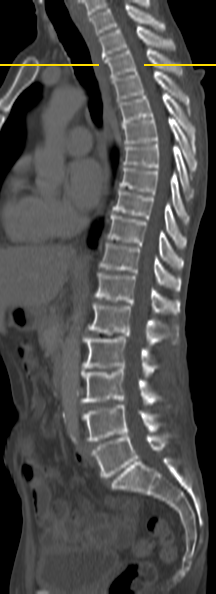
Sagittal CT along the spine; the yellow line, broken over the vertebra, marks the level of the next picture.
The slice is at T3.
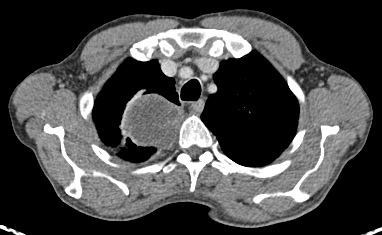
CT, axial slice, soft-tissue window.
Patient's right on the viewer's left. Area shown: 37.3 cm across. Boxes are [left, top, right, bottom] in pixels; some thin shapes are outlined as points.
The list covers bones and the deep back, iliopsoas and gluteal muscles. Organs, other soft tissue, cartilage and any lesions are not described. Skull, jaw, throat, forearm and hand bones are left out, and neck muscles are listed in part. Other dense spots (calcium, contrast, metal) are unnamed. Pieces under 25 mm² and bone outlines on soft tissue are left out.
| Structure | Location |
|---|---|
| T3 vertebra | [179, 116, 210, 147] and outline 179,156 190,162 201,162 202,160 210,159 210,161 202,165 196,174 193,189 191,189 191,183 193,182 191,181 190,170 184,162 177,159 |
| part of T4 | [213, 162, 227, 173] and [200, 153, 212, 159] and [163, 165, 173, 170] and [180, 154, 189, 158] |
| left 1st rib | [229, 36, 250, 58] |
| left 2nd rib | [288, 79, 303, 101] |
| left 3rd rib | [291, 131, 303, 152] |
| left 4th rib | outline 214,144 220,154 243,167 261,170 289,162 284,169 269,176 230,171 213,153 211,147 |
| right 1st rib | [130, 40, 151, 61] |
| right 2nd rib | [80, 94, 92, 118] |
| right 3rd rib | [93, 146, 116, 166] |
| right 4th rib | [139, 161, 165, 172] |
| sternum | [165, 29, 220, 47] |
| left clavicle | [209, 39, 224, 55] |
| right clavicle | [158, 40, 174, 55] |
| left scapula | outline 322,126 337,126 338,129 325,138 320,163 301,183 301,190 308,197 297,201 289,195 275,195 265,197 258,203 254,198 259,194 291,190 316,165 321,153 |
| right scapula | outline 46,125 63,129 63,144 68,157 86,174 90,174 81,177 81,193 78,197 66,192 74,172 62,154 59,138 46,132 and [91, 170, 127, 193] |
| left deep back muscles | [200, 167, 229, 189] |
| right deep back muscles | [159, 167, 189, 187] |